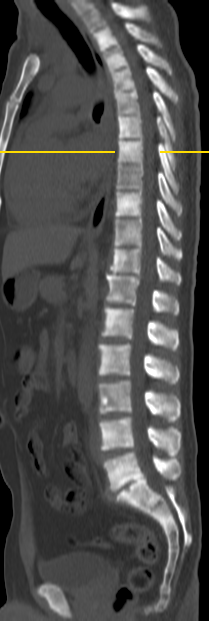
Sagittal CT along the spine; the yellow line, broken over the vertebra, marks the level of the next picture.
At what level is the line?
The line crosses the T7 vertebral body.
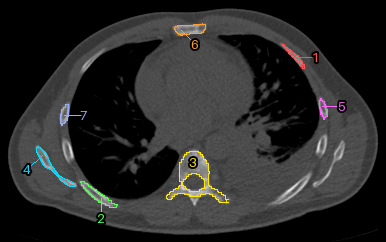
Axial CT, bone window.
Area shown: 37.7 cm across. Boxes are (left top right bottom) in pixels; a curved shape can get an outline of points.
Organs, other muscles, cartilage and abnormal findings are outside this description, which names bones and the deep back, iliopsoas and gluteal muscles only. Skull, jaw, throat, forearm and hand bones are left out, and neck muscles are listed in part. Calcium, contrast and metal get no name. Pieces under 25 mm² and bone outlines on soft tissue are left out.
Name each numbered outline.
1: left rib 4
2: right rib 7
3: T7
4: right scapula
5: left rib 5
6: sternum
7: right rib 5
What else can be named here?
Part of T6: (190 197 198 204)
Left rib 6: (315 135 325 157)
Left rib 7: outline 308,174 310,176 307,182 298,193 295,193 284,202 268,203 284,194 and (212 175 216 182)
Right rib 4: (80 49 104 73)
Right rib 6: (63 140 73 163)
Left scapula: (313 141 344 187)
Left paraspinal muscles: (198 198 239 220)
Right paraspinal muscles: (149 197 190 219)